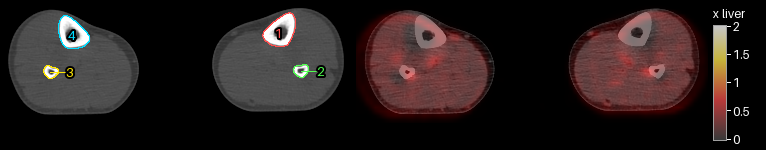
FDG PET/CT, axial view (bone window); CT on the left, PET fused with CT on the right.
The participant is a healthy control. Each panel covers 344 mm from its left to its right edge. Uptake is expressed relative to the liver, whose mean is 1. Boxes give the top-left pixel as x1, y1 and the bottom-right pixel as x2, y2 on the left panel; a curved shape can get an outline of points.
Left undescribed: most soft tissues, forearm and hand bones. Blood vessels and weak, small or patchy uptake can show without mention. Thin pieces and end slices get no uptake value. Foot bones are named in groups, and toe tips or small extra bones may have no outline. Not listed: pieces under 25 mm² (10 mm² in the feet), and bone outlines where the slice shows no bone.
Lower legs.
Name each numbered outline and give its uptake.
1: left tibia, about 0.1 x liver
2: left fibula
3: right fibula
4: right tibia, about 0.2 x liver